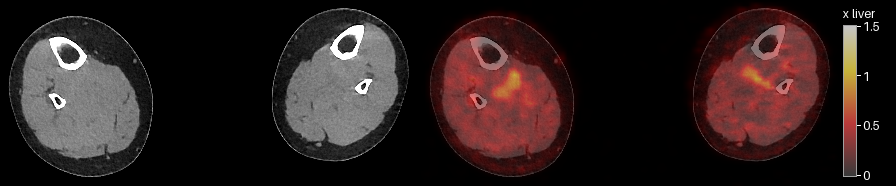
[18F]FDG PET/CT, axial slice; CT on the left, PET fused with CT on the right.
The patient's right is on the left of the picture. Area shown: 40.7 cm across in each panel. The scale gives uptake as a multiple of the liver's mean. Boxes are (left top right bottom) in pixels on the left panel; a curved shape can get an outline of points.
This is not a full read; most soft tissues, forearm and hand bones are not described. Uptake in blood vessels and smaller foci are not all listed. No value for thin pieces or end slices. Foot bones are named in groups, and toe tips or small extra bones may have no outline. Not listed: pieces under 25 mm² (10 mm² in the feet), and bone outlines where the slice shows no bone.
The slice passes through the lower legs.
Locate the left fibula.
At (356 78 372 94).
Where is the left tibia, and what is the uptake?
At (331 25 364 59); mean uptake 0.1 times the liver's.
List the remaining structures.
Right tibia: (49 35 86 70); mean uptake 0.1 times the liver's
Right fibula: (50 94 65 108)